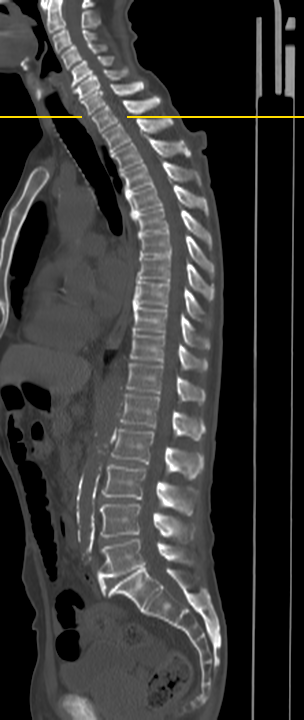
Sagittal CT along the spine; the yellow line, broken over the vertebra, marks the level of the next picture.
The line runs through the body of T1.
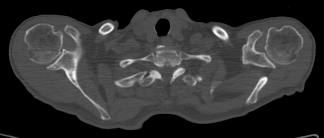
CT, axial slice, bone window.
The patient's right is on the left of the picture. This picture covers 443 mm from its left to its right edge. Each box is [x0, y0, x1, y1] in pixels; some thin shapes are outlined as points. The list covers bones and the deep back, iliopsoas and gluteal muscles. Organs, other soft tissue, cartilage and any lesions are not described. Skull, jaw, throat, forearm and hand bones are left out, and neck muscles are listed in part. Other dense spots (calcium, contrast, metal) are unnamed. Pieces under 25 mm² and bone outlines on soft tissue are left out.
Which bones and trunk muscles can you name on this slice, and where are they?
The T1 vertebra is at [153, 49, 180, 66] and [171, 68, 184, 80]. Part of T2: [140, 70, 160, 86] and [182, 75, 195, 85] and [173, 68, 182, 75]. Left 1st rib: [180, 53, 210, 62]. The left 2nd rib is at [194, 75, 202, 80]. Right 1st rib: [119, 58, 137, 66] and [140, 54, 153, 60]. Right 2nd rib at [114, 71, 146, 87]. The left clavicle is at [212, 25, 228, 41]. Right clavicle at [99, 22, 114, 35]. Left humerus: [264, 25, 302, 64]. Right humerus at [24, 23, 63, 63]. The left scapula is at [242, 30, 276, 67] and [246, 75, 267, 103]. Right scapula at outline 66,26 74,28 79,34 82,56 77,70 78,82 84,92 107,112 109,116 107,119 101,117 98,110 67,78 62,69 47,68 63,48 70,49 74,45 74,40 64,31. Left deep back muscles at [172, 80, 193, 100]. The right deep back muscles are at [138, 81, 163, 101].